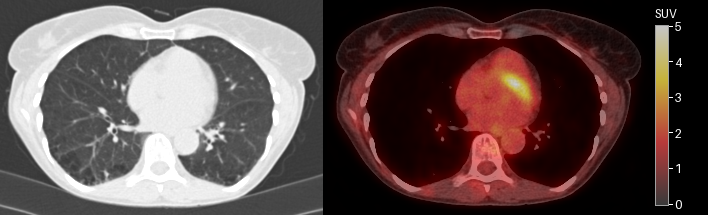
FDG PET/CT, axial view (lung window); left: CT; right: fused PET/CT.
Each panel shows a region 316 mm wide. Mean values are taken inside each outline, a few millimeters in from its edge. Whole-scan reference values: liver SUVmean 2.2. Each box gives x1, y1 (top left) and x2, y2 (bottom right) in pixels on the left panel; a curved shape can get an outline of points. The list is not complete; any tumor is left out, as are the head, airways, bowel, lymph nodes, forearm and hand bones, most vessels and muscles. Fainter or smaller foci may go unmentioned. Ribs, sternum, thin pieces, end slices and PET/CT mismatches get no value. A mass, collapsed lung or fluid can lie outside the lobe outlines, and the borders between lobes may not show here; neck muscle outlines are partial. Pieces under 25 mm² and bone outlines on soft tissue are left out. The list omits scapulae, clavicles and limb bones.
The slice passes through the chest.
The left lower lobe is at x1=178 y1=101 x2=272 y2=185, SUVmean 0.4, well below the liver. Right lower lobe, x1=39 y1=73 x2=148 y2=184, SUVmean 0.3, well below the liver. Right middle lobe x1=52 y1=36 x2=169 y2=109: SUVmean 0.3, well below the liver. The left upper lobe is at x1=173 y1=36 x2=272 y2=113, SUVmean 0.3, well below the liver. The right upper lobe is at x1=120 y1=37 x2=172 y2=46. The myocardium is at x1=180 y1=74 x2=212 y2=104, peak above SUV 5, the top of the scale. Left atrium x1=143 y1=96 x2=200 y2=127: SUVmean 1.8, below the liver. Right atrium x1=127 y1=65 x2=155 y2=107: SUVmean 1.8, below the liver. Left ventricle: x1=170 y1=79 x2=197 y2=98. Right ventricle x1=163 y1=50 x2=200 y2=75: SUVmean 1.9, similar to the liver. The aorta is at x1=175 y1=128 x2=197 y2=153, SUVmean 1.8, below the liver. The left deep back muscles are at x1=164 y1=182 x2=211 y2=200, SUVmean 1.0. Right deep back muscles, x1=118 y1=181 x2=155 y2=198, SUVmean 1.2. Sternum at x1=142 y1=28 x2=174 y2=38. The vertebrae (parts of two levels) are at outline 153,135 164,136 169,141 175,161 173,169 186,179 187,186 173,178 163,181 142,178 127,186 125,179 144,168 145,142 and x1=157 y1=184 x2=161 y2=191, SUVmean 1.8. Right ribs: x1=58 y1=42 x2=80 y2=58 and x1=38 y1=74 x2=46 y2=87 and x1=33 y1=94 x2=40 y2=106 and x1=38 y1=113 x2=42 y2=130 and x1=43 y1=139 x2=54 y2=164 and x1=66 y1=174 x2=94 y2=190. Left ribs at x1=232 y1=42 x2=252 y2=56 and x1=269 y1=76 x2=274 y2=86 and x1=273 y1=93 x2=279 y2=103 and x1=273 y1=111 x2=277 y2=124 and x1=261 y1=136 x2=271 y2=160 and x1=223 y1=178 x2=248 y2=190.